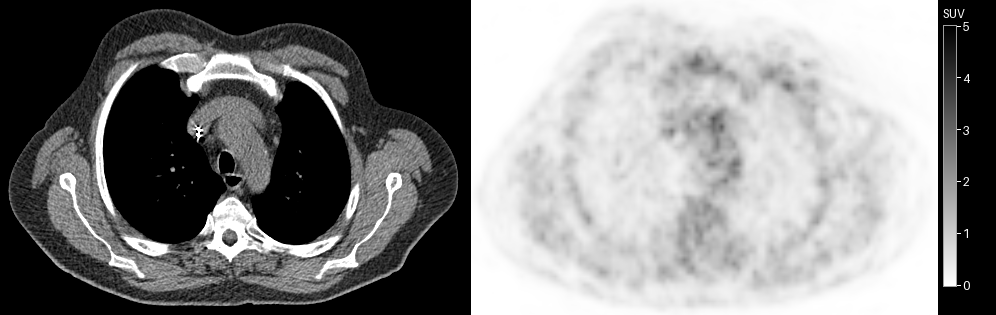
[18F]FDG PET/CT, axial slice; CT on the left, PET in inverted gray scale on the right.
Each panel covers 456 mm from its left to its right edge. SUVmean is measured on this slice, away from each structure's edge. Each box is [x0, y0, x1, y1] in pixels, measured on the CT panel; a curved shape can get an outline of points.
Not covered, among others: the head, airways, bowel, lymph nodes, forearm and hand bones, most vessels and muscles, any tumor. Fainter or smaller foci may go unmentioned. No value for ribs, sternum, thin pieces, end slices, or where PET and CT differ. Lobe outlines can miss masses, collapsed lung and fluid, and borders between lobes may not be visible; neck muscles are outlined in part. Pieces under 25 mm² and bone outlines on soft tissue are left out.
Chest.
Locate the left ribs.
Outline 285,66 292,72 307,76 324,90 338,115 342,131 322,96 291,72 285,74 and [346, 186, 358, 217] and outline 252,219 264,234 282,244 302,246 335,237 336,240 313,256 298,256 285,248 284,251 272,248 251,235 247,227.
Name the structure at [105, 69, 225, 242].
Right upper lobe, SUVmean 0.5.
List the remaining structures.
Aorta: [222, 116, 270, 188]; SUVmean 1.8
Right scapula: outline 65,173 71,174 75,179 77,207 91,229 109,245 116,255 133,260 142,275 131,268 109,262 111,254 107,245 86,226 75,209 72,195 60,183 60,176; SUVmean 1.0
Right ribs: [162, 56, 177, 69] and outline 132,67 111,101 102,133 102,169 112,214 98,185 98,123 115,84 and [201, 216, 213, 233] and [125, 238, 168, 254]
Right deep back muscles: [186, 250, 225, 276]; SUVmean 1.4
Sternum: [201, 54, 261, 85]
Left upper lobe: [252, 83, 348, 243]; SUVmean 0.6
Left scapula: outline 391,173 400,176 401,184 392,193 389,208 376,229 357,247 354,255 357,264 329,267 317,276 327,261 346,257 372,231 387,207 386,179; SUVmean 1.1
Vertebrae (parts of two levels): [214, 198, 250, 220] and outline 218,221 242,224 245,234 261,243 267,251 243,248 230,259 216,248 203,246 195,251 197,244 212,240; SUVmean 1.5
Left deep back muscles: [235, 250, 273, 274]; SUVmean 1.4